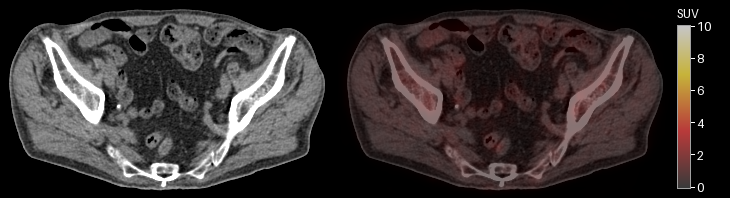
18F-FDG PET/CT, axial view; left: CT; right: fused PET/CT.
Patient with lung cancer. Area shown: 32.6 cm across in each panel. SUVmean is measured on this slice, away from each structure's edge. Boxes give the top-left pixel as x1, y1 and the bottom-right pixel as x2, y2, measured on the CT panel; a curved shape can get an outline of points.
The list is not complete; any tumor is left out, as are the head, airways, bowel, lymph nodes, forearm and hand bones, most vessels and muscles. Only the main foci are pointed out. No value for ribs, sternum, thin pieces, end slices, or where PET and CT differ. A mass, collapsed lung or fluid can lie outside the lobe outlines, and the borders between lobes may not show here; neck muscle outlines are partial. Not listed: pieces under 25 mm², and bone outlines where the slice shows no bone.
The slice passes through the pelvis.
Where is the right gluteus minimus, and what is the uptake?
Outline 37,47 44,52 54,83 73,101 79,114 72,114 61,106 41,83 34,63; SUVmean 0.5.
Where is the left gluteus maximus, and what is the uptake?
Outline 288,128 293,128 296,139 288,151 255,158 236,168 212,174 248,145 273,138; SUVmean 0.5.
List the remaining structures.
Right iliac vein: x1=105 y1=68 x2=114 y2=86
Sacrum: outline 118,156 143,172 152,164 164,162 177,165 177,172 182,174 166,181 164,186 161,180 147,175 128,177 and x1=185 y1=153 x2=213 y2=178; SUVmean 0.5
Right iliopsoas: outline 55,39 64,42 81,61 101,62 101,81 94,84 81,77; SUVmean 0.6
Left iliac vein: x1=217 y1=84 x2=228 y2=98
Left gluteus medius: outline 308,62 313,62 319,78 318,92 311,106 296,120 246,140 260,116 299,91; SUVmean 0.6
Left ilium: outline 288,36 293,36 294,41 284,64 281,86 254,110 248,123 228,142 224,157 215,163 217,150 228,134 232,99 262,77; SUVmean 0.9
Right gluteus maximus: outline 29,119 104,153 121,169 121,177 85,161 41,148 29,134 26,123; SUVmean 0.5
Right ilium: outline 45,38 60,48 81,78 101,90 104,101 101,117 96,123 89,121 58,86 43,41; SUVmean 1.0
Left iliopsoas: outline 279,39 281,43 261,77 244,89 237,89 229,78 229,65 237,64 245,70 259,64 268,57 272,45; SUVmean 0.7
Right gluteus medius: outline 25,55 30,58 31,74 39,91 84,128 84,135 38,120 23,106 17,91 15,70 18,59; SUVmean 0.6
Left gluteus minimus: outline 294,48 299,48 305,56 298,83 284,100 264,111 257,111 285,81 289,55; SUVmean 0.6
Right iliac artery: x1=105 y1=55 x2=116 y2=74
Left iliac artery: x1=220 y1=73 x2=230 y2=87